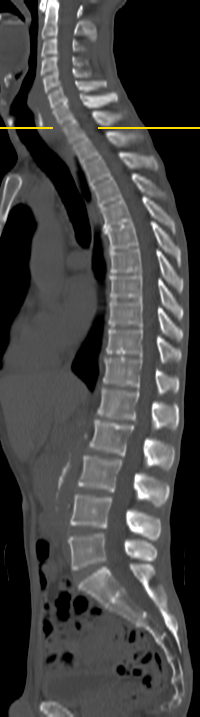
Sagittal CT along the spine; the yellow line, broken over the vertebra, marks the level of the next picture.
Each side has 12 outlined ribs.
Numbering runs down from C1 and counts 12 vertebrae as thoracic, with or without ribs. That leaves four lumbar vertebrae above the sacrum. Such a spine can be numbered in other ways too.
The line crosses the T1 vertebral body.
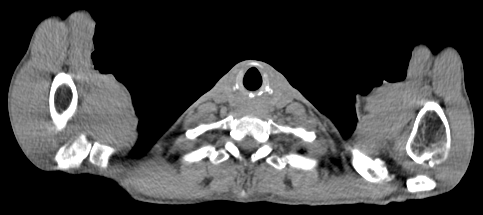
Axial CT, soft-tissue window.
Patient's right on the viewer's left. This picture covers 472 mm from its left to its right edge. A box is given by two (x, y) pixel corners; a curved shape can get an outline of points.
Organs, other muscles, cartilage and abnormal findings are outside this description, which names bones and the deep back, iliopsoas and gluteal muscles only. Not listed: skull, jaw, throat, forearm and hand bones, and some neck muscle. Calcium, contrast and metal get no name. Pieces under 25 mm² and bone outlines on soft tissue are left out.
Anatomy:
- T1 vertebra: (231, 117)-(268, 141) and (251, 147)-(271, 161) and (228, 148)-(245, 164)
- Part of T2: (209, 150)-(228, 162) and (268, 156)-(283, 169) and (226, 142)-(236, 149) and (258, 147)-(268, 150)
- Left 1st rib: (268, 122)-(314, 141)
- Left 2nd rib: (284, 154)-(314, 167)
- Right 1st rib: (186, 118)-(231, 138)
- Right 2nd rib: (184, 147)-(215, 161)
- Left clavicle: (352, 149)-(388, 181)
- Right clavicle: (90, 144)-(114, 166)
- Left humerus: (406, 101)-(450, 166)
- Right humerus: (50, 73)-(76, 131)
- Left scapula: (407, 174)-(433, 192)
- Right scapula: (56, 133)-(90, 168)
- Left deep back muscles: (251, 163)-(280, 190)
- Right deep back muscles: (211, 160)-(239, 187)